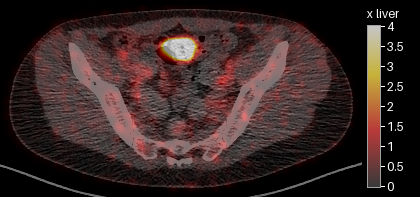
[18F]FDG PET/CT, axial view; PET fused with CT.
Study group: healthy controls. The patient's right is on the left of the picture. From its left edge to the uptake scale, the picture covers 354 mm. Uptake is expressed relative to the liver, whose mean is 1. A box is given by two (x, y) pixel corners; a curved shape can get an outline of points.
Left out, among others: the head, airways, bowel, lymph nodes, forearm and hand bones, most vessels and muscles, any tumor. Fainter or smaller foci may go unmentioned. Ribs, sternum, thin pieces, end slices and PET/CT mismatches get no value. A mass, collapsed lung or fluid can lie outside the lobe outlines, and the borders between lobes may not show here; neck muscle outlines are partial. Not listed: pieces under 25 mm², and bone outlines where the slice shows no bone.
Pelvic level.
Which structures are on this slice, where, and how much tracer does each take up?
Anatomy and uptake:
- Left iliac artery: (225, 60)-(232, 71)
- Right iliac artery: (124, 58)-(132, 65)
- Left iliac vein: (222, 72)-(234, 85)
- Right iliac vein: (127, 67)-(135, 80)
- Left gluteus maximus: outline (307, 107) (311, 109) (311, 119) (301, 130) (262, 145) (235, 162) (221, 163) (225, 152) (256, 129) (277, 123); mean uptake 0.1 times the liver's
- Right gluteus maximus: outline (47, 107) (128, 146) (143, 165) (133, 167) (64, 136) (48, 119); mean uptake 0.2 times the liver's
- Left gluteus medius: (262, 40)-(326, 117); mean uptake 0.3 times the liver's
- Right gluteus medius: outline (45, 44) (51, 47) (52, 65) (58, 79) (88, 106) (100, 112) (108, 121) (106, 127) (65, 116) (44, 102) (36, 82) (36, 57); mean uptake 0.3 times the liver's
- Left gluteus minimus: (270, 41)-(303, 91); mean uptake 0.3 times the liver's
- Right gluteus minimus: outline (58, 40) (64, 44) (72, 73) (92, 92) (95, 102) (85, 99) (58, 73) (55, 63); mean uptake 0.2 times the liver's
- Left iliopsoas: (232, 27)-(283, 80); mean uptake 0.3 times the liver's
- Right iliopsoas: (73, 34)-(126, 83); mean uptake 0.3 times the liver's
- Left ilium: outline (281, 41) (288, 41) (285, 68) (263, 92) (243, 131) (225, 147) (222, 136) (224, 121) (241, 87) (264, 68); mean uptake 0.5 times the liver's
- Right ilium: outline (70, 41) (80, 49) (87, 65) (120, 92) (134, 123) (131, 145) (116, 133) (98, 97) (73, 73) (68, 51); mean uptake 0.5 times the liver's
- Sacrum: (133, 124)-(224, 165); mean uptake 0.6 times the liver's
There is increased uptake at (161, 37)-(197, 60) (peak above 4 times the liver's mean, the top of the scale).